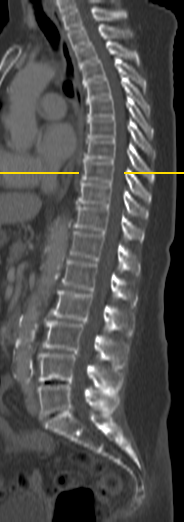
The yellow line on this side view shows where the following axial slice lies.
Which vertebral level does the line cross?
Level: T9.
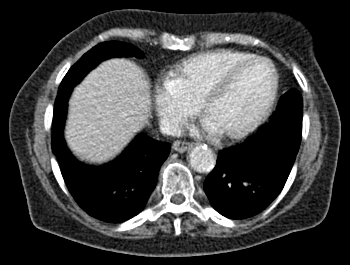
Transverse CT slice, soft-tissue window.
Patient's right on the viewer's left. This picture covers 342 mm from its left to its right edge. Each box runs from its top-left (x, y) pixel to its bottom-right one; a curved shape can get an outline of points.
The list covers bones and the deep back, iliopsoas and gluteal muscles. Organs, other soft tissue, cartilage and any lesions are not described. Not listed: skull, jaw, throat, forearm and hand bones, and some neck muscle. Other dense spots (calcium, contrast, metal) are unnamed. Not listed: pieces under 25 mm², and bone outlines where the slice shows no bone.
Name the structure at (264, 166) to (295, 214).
Left 8th rib.
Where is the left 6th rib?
At (294, 69) to (307, 91).
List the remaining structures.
Part of T8: (174, 218) to (179, 233)
Sternum: (167, 37) to (188, 49)
Left deep back muscles: (182, 215) to (219, 234)
Left 9th rib: (203, 205) to (232, 225)
Left 7th rib: (302, 115) to (307, 139)
Right 7th rib: (45, 106) to (52, 129)
Right 8th rib: (51, 158) to (67, 194)
T9 vertebra: (150, 163) to (207, 220)
Right 6th rib: (56, 63) to (69, 83)
Right deep back muscles: (139, 217) to (172, 233)
Right 9th rib: (119, 207) to (152, 230)